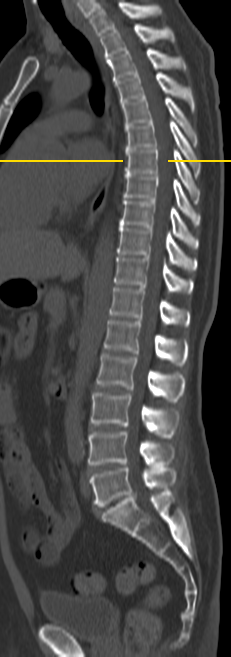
The yellow line on this side view shows where the following axial slice lies.
The line runs through the body of T7.
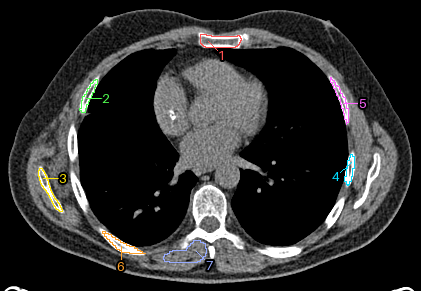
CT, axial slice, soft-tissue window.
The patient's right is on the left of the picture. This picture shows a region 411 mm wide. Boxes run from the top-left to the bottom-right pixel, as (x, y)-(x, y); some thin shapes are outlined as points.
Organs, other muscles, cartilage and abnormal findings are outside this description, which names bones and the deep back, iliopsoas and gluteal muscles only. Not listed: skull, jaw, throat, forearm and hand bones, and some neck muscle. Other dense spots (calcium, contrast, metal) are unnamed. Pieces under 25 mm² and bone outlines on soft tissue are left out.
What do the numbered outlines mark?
1: sternum
2: right rib 4
3: right scapula
4: left rib 5
5: left rib 4
6: right rib 7
7: right paraspinal muscles
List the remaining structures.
Part of T6: (209, 246)-(214, 256)
T7: outline (204, 186) (218, 189) (225, 197) (223, 227) (242, 240) (242, 247) (236, 247) (225, 236) (212, 241) (195, 236) (185, 247) (179, 245) (196, 228) (214, 233) (221, 225) (214, 215) (206, 215) (196, 224) (193, 199)
Left rib 6: (326, 199)-(343, 227)
Left rib 7: (258, 248)-(299, 256)
Right rib 5: (69, 126)-(77, 161)
Right rib 6: (72, 174)-(86, 210)
Left scapula: outline (375, 154) (380, 159) (378, 173) (369, 184) (363, 202) (354, 207) (365, 190) (368, 172) (374, 162)
Left paraspinal muscles: (216, 242)-(255, 267)